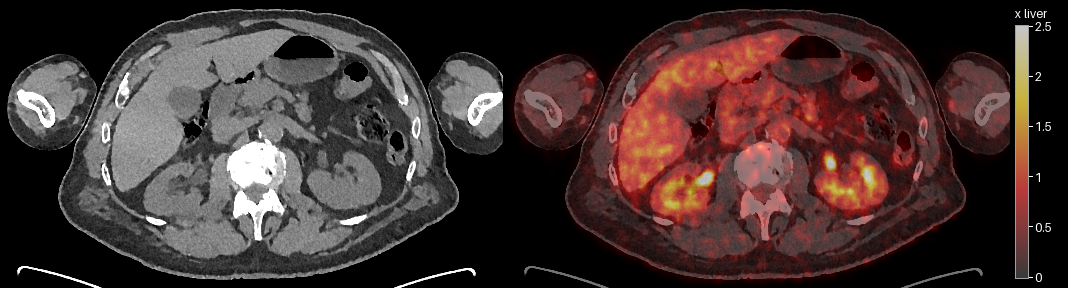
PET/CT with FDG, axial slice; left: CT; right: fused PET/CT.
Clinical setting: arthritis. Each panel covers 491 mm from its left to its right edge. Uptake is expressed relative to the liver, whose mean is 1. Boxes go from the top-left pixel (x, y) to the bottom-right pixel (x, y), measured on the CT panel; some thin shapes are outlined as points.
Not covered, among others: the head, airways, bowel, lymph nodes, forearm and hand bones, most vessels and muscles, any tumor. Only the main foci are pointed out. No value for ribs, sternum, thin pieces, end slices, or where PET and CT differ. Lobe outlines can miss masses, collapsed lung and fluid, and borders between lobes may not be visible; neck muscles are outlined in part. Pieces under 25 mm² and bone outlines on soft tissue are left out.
The slice passes through the abdomen.
Anatomy and uptake:
- Gallbladder: (166, 86) to (200, 118); mean uptake 0.4 times the liver's
- Left kidney: (309, 152) to (381, 208); mean uptake 1.2 times the liver's
- Right kidney: (144, 163) to (200, 214); mean uptake 1.2 times the liver's
- Liver: outline (267, 29) (286, 29) (292, 33) (257, 64) (231, 78) (221, 78) (210, 58) (206, 70) (214, 76) (211, 82) (199, 88) (174, 85) (166, 92) (166, 102) (180, 126) (179, 144) (171, 156) (136, 185) (120, 190) (115, 185) (111, 168) (115, 125) (124, 106) (150, 72) (164, 59) (183, 49); here 1.0 times the whole liver's mean
- Pancreas: (238, 77) to (280, 110); mean uptake 0.8 times the liver's
- Stomach: (233, 34) to (338, 82); mean uptake 0.2 times the liver's
- Aorta: (260, 119) to (283, 141); mean uptake 0.8 times the liver's
- Inferior vena cava: (212, 117) to (245, 141); mean uptake 0.7 times the liver's
- Left deep back muscles: (265, 209) to (333, 252); mean uptake 0.2 times the liver's
- Right deep back muscles: (171, 217) to (250, 252); mean uptake 0.2 times the liver's
- Left psoas: (286, 153) to (299, 192); mean uptake 0.3 times the liver's
- Right psoas: (211, 158) to (227, 200); mean uptake 0.2 times the liver's
- Left humerus: (467, 91) to (502, 125); mean uptake 0.2 times the liver's
- Right humerus: (17, 88) to (54, 127); mean uptake 0.2 times the liver's
- Vertebrae (parts of two levels): (228, 141) to (276, 186) and (263, 190) to (284, 212) and (232, 192) to (245, 217) and (242, 196) to (273, 240); mean uptake 0.4 times the liver's
- Right ribs: (115, 82) to (127, 106) and (102, 124) to (108, 142) and (102, 164) to (110, 185) and (146, 217) to (165, 225)
- Left ribs: (399, 95) to (407, 103) and (412, 118) to (419, 137) and (406, 163) to (415, 180) and (340, 215) to (365, 223)
Increased uptake in or close to the left kidney lies at (320, 158) to (327, 168) and (356, 169) to (364, 184); brightest of these: peak above 2.5 times the liver's mean, the top of the scale. On PET there is increased uptake at (190, 172) to (204, 184), in or next to the right kidney (peak above 2.5 times the liver's mean, the top of the scale).